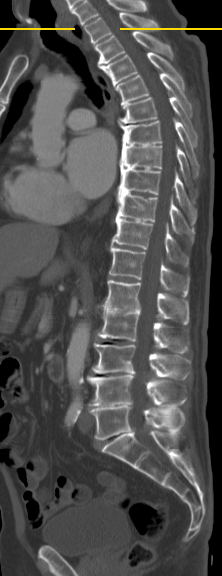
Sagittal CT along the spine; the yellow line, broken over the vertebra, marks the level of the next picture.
The line crosses the T2 vertebral body.
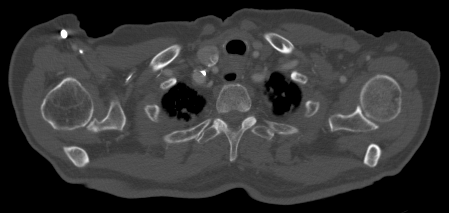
Axial CT, bone window.
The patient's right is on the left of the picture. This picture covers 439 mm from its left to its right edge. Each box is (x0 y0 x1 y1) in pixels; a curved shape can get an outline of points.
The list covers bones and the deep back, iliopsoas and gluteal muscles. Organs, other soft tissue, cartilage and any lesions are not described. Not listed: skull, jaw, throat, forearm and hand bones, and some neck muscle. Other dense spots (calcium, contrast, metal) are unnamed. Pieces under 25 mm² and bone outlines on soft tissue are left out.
T2 vertebra: (217 84 251 112) and outline 246,124 253,124 240,135 236,147 236,157 231,160 231,144 223,130 228,129 236,133 241,125. Part of T3: (198 118 226 143) and (252 125 273 138) and (241 116 256 124). Left 1st rib at (291 72 307 83). The left 2nd rib is at (306 101 319 117). The left 3rd rib is at (269 122 297 134). Right 1st rib: (160 78 176 88). Right 2nd rib at (144 105 159 121). Right 3rd rib at outline 210,118 208,125 195,138 170,143 164,140 166,135 177,130 188,130. The left clavicle is at (265 33 294 55). The right clavicle is at (148 45 179 74). Left humerus: (358 74 402 124). The right humerus is at (41 76 93 130). Left scapula at (328 105 379 132) and (364 143 382 166). The right scapula is at (84 100 125 132) and (61 145 88 166). Left deep back muscles at (240 135 268 161). Right deep back muscles: (195 136 228 160).